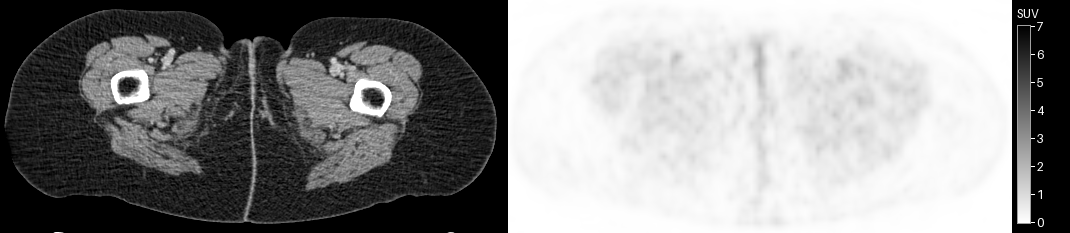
[18F]FDG PET/CT, axial slice; left: CT; right: PET, darker meaning more uptake.
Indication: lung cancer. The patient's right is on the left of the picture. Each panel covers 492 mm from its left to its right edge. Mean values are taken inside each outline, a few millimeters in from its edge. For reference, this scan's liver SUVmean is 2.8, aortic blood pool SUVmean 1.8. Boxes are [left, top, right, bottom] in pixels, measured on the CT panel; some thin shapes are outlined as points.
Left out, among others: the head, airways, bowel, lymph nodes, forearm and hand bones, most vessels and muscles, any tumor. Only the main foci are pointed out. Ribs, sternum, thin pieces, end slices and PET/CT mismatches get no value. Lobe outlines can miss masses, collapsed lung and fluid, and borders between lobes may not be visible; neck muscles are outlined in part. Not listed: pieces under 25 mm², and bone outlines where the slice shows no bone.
Upper thighs.
Anatomy and uptake:
- Left gluteus maximus: [314, 125, 394, 184]; mean SUV 0.6
- Right gluteus maximus: [106, 119, 193, 172]; mean SUV 0.5
- Left iliopsoas muscle: [348, 75, 354, 80]
- Left femur: [351, 79, 391, 116]; mean SUV 0.8
- Right femur: [110, 70, 148, 103]; mean SUV 0.7